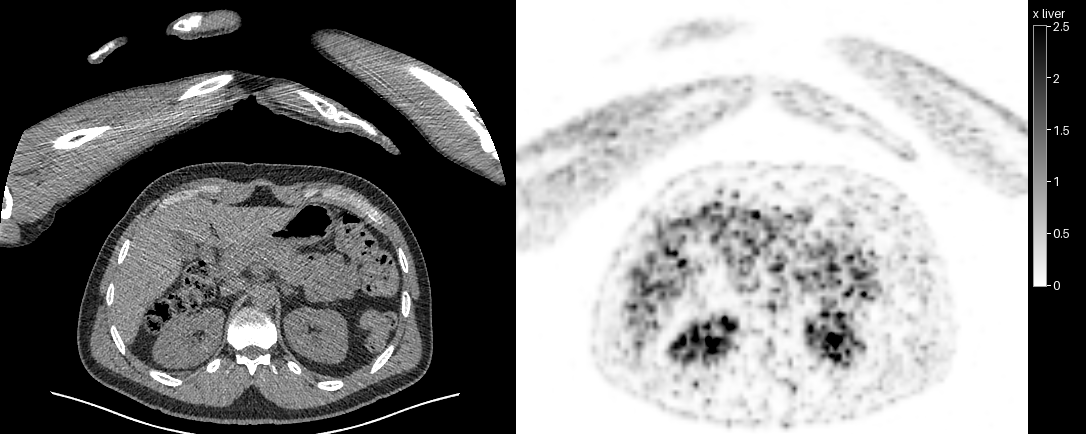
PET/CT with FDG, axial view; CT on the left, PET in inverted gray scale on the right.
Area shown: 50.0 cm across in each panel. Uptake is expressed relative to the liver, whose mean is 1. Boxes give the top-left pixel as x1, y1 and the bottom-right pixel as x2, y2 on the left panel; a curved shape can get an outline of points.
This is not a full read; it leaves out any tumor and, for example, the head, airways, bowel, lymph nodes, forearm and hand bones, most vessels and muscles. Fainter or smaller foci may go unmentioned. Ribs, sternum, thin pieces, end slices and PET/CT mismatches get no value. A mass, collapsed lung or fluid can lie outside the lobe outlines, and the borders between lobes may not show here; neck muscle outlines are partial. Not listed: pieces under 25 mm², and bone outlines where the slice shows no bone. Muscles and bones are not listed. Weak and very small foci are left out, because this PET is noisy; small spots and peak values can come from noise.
Abdominal level.
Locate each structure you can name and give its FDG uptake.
The left adrenal is at x1=282 y1=286 x2=297 y2=295. The gallbladder is at x1=172 y1=231 x2=195 y2=259, about 0.4 x liver. Left kidney, x1=284 y1=308 x2=347 y2=364, about 1.6 x liver. The right kidney is at x1=153 y1=308 x2=223 y2=368, about 1.7 x liver. Liver outline 195,199 208,199 232,207 300,207 280,227 240,247 206,245 175,230 171,241 175,252 183,259 180,273 163,295 145,309 134,342 127,344 113,319 113,297 130,242 150,217 176,203: mean uptake on this slice 1.1 times the whole liver's mean. Pancreas x1=221 y1=246 x2=300 y2=282: about 0.7 x liver. Stomach with its contents x1=258 y1=203 x2=335 y2=245: about 0.4 x liver; within 1 cm of its outline or inside it: up to 2.0 x liver. The aorta is at x1=250 y1=285 x2=277 y2=308, about 0.7 x liver. The IVC is at x1=219 y1=279 x2=243 y2=295, about 0.9 x liver.
Increased uptake in or close to the left kidney lies at x1=292 y1=325 x2=297 y2=333, x1=307 y1=332 x2=328 y2=351 and x1=312 y1=353 x2=324 y2=361; brightest of these: peak above the display maximum of 2.5 x liver. Increased uptake in or close to the right kidney lies at x1=174 y1=326 x2=184 y2=343, x1=188 y1=335 x2=208 y2=353 and x1=205 y1=316 x2=219 y2=331; highest among them: peak above the display maximum of 2.5 x liver.